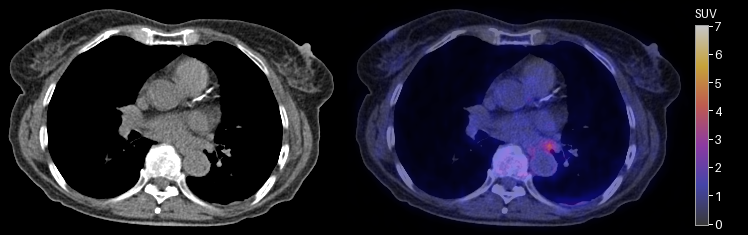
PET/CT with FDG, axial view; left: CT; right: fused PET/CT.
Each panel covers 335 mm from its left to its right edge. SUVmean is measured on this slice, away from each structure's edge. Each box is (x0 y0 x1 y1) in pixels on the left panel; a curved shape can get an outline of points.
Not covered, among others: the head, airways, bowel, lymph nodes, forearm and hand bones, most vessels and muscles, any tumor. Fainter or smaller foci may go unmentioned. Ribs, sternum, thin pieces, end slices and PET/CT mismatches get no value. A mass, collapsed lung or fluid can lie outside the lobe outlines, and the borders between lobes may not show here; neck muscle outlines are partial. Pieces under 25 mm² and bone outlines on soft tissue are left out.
The slice passes through the chest.
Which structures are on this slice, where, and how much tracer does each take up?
On this slice:
Left lower lobe: (187 143 276 203); SUVmean about 0.7
Right lower lobe: (49 130 151 197); SUVmean about 0.4
Right middle lobe: (72 90 134 132); SUVmean about 0.3
Left upper lobe: (181 43 282 162); SUVmean about 0.4
Right upper lobe: outline 112,37 129,38 144,46 174,46 180,52 150,72 136,96 106,89 83,100 72,113 71,131 49,145 47,112 55,87 75,58; SUVmean about 0.3
Left atrium: (152 113 202 139); SUVmean about 1.2
Aorta: (149 80 182 109) and (183 150 209 176); SUVmean about 1.1
Junction of the right ventricular outflow tract and the main pulmonary artery: (177 60 206 94); SUVmean about 0.8
Pulmonary artery: (123 121 134 131)
Left deep back muscles: (164 198 199 216); SUVmean about 0.8
Right deep back muscles: (126 194 154 211); SUVmean about 0.9
Sternum: (149 31 186 43)
Vertebrae (parts of two levels): (146 147 179 180) and (144 187 177 202) and (155 207 159 213)
Right ribs: (80 32 111 52) and (43 84 54 105) and (40 127 46 149) and (50 164 66 189) and (112 170 147 201)
Left ribs: (240 47 268 74) and (280 107 286 128) and (278 146 286 168) and (177 174 213 209) and (252 177 274 203)
There is a focus of increased uptake in the chest, left of the midline, next to the aorta (peak SUV 3.9 in this picture), at (196 141 206 149).